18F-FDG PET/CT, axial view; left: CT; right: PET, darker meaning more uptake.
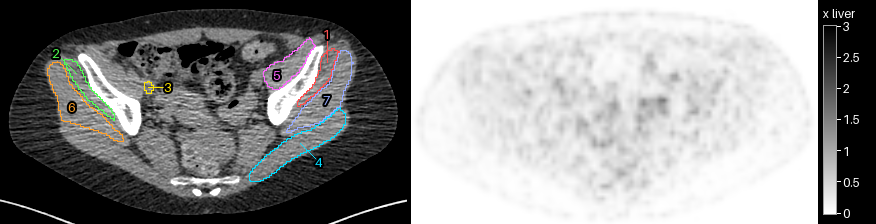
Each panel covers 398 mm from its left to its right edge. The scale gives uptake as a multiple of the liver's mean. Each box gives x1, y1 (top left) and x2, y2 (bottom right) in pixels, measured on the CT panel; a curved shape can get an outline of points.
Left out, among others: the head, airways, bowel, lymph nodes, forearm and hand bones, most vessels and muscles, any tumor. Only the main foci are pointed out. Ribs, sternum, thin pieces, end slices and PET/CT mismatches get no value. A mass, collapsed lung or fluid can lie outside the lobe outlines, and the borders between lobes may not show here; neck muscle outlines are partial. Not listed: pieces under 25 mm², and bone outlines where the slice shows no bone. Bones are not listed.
Pelvic level.
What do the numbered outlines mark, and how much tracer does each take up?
1: left gluteus minimus, about 0.2 x liver
2: right gluteus minimus, about 0.3 x liver
3: right external iliac vein
4: left gluteus maximus, about 0.2 x liver
5: left iliopsoas muscle, about 0.3 x liver
6: right gluteus medius, about 0.3 x liver
7: left gluteus medius, about 0.3 x liver
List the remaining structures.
Right external iliac artery: x1=141 y1=76 x2=148 y2=83
Left external iliac vein: x1=250 y1=70 x2=263 y2=86
Right gluteus maximus: outline 63,122 79,125 89,133 136,154 160,171 171,187 155,186 133,172 81,149 67,137; about 0.2 x liver
Right iliopsoas muscle: x1=88 y1=48 x2=142 y2=96; about 0.3 x liver